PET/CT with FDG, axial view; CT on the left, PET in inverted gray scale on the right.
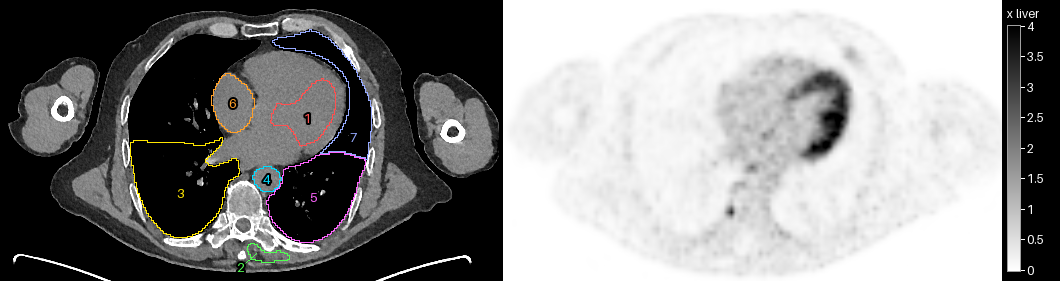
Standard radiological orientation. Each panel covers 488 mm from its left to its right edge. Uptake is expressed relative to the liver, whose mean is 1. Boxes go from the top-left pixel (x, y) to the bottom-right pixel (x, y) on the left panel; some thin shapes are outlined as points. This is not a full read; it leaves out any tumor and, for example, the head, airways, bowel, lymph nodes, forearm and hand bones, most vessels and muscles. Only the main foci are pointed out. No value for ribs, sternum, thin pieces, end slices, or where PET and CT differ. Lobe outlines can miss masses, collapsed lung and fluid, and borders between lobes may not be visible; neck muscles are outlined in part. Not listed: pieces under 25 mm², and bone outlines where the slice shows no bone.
Chest.
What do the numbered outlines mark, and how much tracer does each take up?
1: left ventricle, mean uptake 1.6 times the liver's
2: left deep back muscles, mean uptake 0.4 times the liver's
3: right lower lobe, mean uptake 0.2 times the liver's
4: aorta, mean uptake 0.9 times the liver's
5: left lower lobe, mean uptake 0.2 times the liver's
6: right atrium, mean uptake 0.8 times the liver's
7: left upper lobe, mean uptake 0.2 times the liver's
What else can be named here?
Right middle lobe: (128, 36) to (259, 144); mean uptake 0.2 times the liver's
Right upper lobe: (174, 34) to (210, 45)
Myocardium: outline (319, 67) (331, 70) (340, 78) (346, 92) (346, 108) (334, 137) (320, 151) (307, 154) (301, 151) (301, 147) (317, 141) (332, 122) (336, 109) (335, 87) (321, 77) (311, 82) (294, 102) (276, 100) (301, 76); mean uptake 2.9 times the liver's
Left atrium: (228, 126) to (300, 162); mean uptake 1.0 times the liver's
Right ventricle: (245, 52) to (320, 99); mean uptake 0.9 times the liver's
Right deep back muscles: (195, 241) to (237, 259); mean uptake 0.5 times the liver's
Left humerus: (441, 120) to (465, 142); mean uptake 0.2 times the liver's
Right humerus: (50, 95) to (73, 121); mean uptake 0.2 times the liver's
Sternum: (241, 21) to (277, 36)
Vertebrae (parts of two levels): (209, 183) to (274, 250) and (239, 252) to (245, 259); mean uptake 0.6 times the liver's outside the focus
Right ribs: (145, 38) to (172, 69) and (121, 96) to (129, 125) and (122, 140) to (129, 166) and (130, 184) to (144, 220) and (213, 213) to (226, 229) and (164, 233) to (202, 246)
Left ribs: (339, 44) to (358, 71) and (372, 100) to (380, 128) and (367, 147) to (374, 174) and (344, 189) to (361, 228) and outline (265, 216) (283, 237) (301, 244) (314, 244) (318, 249) (303, 252) (277, 244) (262, 227)
There is a focus of increased uptake at the edge of the spine (peak uptake 3.4 times the liver's mean), at (223, 206) to (230, 216). At the edge of a vertebra, degenerative change or muscle can take up FDG; infection, inflammation or a tumor can look the same.